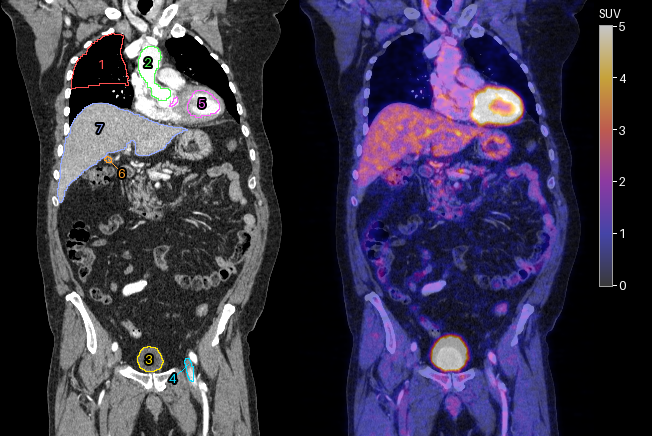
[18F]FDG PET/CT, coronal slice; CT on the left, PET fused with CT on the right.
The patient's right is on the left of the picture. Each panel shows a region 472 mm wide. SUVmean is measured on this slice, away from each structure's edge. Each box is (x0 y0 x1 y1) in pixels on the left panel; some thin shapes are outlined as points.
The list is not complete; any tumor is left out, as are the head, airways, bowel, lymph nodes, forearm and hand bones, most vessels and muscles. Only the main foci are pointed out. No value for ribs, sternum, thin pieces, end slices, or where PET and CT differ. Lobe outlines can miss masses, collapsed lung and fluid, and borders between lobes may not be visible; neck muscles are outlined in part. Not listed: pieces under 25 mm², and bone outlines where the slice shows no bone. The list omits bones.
The plane lies in the middle of the trunk.
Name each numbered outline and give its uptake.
1: upper lobe of the right lung, mean SUV 0.4, well below the liver
2: aorta, mean SUV 1.7, below the liver
3: bladder, peak above the display maximum of SUV 5
4: left external iliac or femoral vein, mean SUV 1.1, below the liver
5: left ventricle, mean SUV 3.8, above the liver
6: gallbladder
7: liver, mean SUV 2.4
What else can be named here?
Lower lobe of the right lung: outline 76,88 92,89 108,98 116,99 126,106 103,102 102,100 90,102 75,114 70,123 70,92; mean SUV 0.3, well below the liver
Middle lobe of the right lung: (89 84 132 106); mean SUV 0.8, well below the liver
Upper lobe of the left lung: outline 184,35 193,37 204,46 223,69 227,85 234,97 238,120 228,111 225,99 214,88 178,70 176,58 168,50 166,41 167,39 179,38; mean SUV 0.5, well below the liver
Pancreas: (127 171 157 209) and (147 161 187 175); mean SUV 1.6, below the liver
Stomach with its contents: (178 129 212 160); mean SUV 2.1, similar to the liver
Left lobe of the thyroid: (145 0 161 19); mean SUV 1.4, below the liver
Right lobe of the thyroid: (129 0 136 12)
Heart muscle: (168 84 224 123); above the display maximum of SUV 5
Right atrium: (133 94 163 118); mean SUV 2.1, similar to the liver
Right ventricle: (159 110 180 123); mean SUV 1.7, below the liver
Left external iliac or femoral artery: (189 351 195 361)
Right iliac artery: (122 280 146 295); mean SUV 1.5, below the liver
Right external iliac or femoral artery: (112 342 116 349)
Right external iliac or femoral vein: (115 347 121 359)
Portal or splenic vein: (147 171 170 179) and (124 144 130 153)
Pulmonary trunk: (157 67 181 85); mean SUV 1.6, below the liver
Right gluteus medius: (59 313 74 356); mean SUV 1.2
Left gluteus minimus: (225 319 231 327)
Right gluteus minimus: (72 306 85 350); mean SUV 1.1
Left iliopsoas muscle: (198 313 219 376); mean SUV 1.1
Right iliopsoas muscle: (87 311 110 357) and (82 375 100 389); mean SUV 1.1
On PET there is increased uptake at (133 335 167 369), in or next to the bladder (peak above the display maximum of SUV 5).